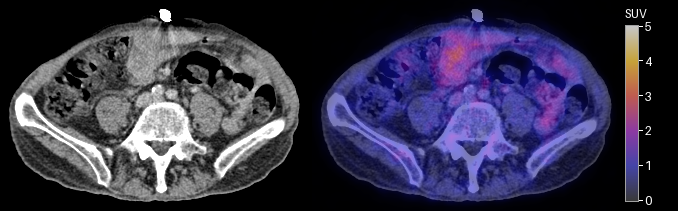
FDG PET/CT, transverse slice; CT on the left, PET fused with CT on the right.
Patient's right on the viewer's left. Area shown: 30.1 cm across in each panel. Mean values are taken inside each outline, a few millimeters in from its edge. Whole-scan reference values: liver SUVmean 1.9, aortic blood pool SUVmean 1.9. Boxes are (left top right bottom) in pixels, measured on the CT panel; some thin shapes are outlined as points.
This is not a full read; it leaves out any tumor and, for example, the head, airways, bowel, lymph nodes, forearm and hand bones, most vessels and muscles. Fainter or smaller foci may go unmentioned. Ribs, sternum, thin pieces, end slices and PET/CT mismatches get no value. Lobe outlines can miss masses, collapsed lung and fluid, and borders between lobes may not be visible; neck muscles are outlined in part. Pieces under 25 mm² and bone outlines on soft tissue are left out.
Pelvis.
[{"structure": "left common iliac artery", "location": "(167 88 177 98)"}, {"structure": "right common iliac artery", "location": "(152 85 164 95)"}, {"structure": "left common iliac vein", "location": "(153 96 163 102)"}, {"structure": "right common iliac vein", "location": "(136 93 151 107)"}, {"structure": "left deep back muscles", "location": "(168 167 209 196)", "uptake": "SUVmean 0.7"}, {"structure": "right deep back muscles", "location": "(115 162 154 196)", "uptake": "SUVmean 0.7"}, {"structure": "right gluteus medius", "location": "outline 31,128 58,140 83,157 91,167 91,178 69,159 45,146 30,132", "uptake": "SUVmean 0.7"}, {"structure": "left psoas", "location": "(190 94 220 133)", "uptake": "SUVmean 0.9"}, {"structure": "right psoas", "location": "(96 97 127 130)", "uptake": "SUVmean 0.9"}, {"structure": "right iliacus", "location": "(64 128 86 139)"}, {"structure": "left ilium", "location": "outline 278,119 284,120 284,126 277,135 261,139 245,149 223,175 218,175 215,162 222,151", "uptake": "SUVmean 0.9"}, {"structure": "right ilium", "location": "outline 22,91 32,97 38,112 51,125 68,136 94,145 111,174 107,186 99,183 92,165 66,142 40,127 22,126 15,109 16,99", "uptake": "SUVmean 0.9"}, {"structure": "sacrum", "location": "(105 148 112 155)"}, {"structure": "vertebra", "location": "outline 158,103 177,105 186,117 191,138 206,148 206,152 195,152 189,158 172,154 164,168 166,189 163,192 156,189 158,171 155,160 151,156 141,158 137,150 121,146 142,113", "uptake": "SUVmean 1.1"}]